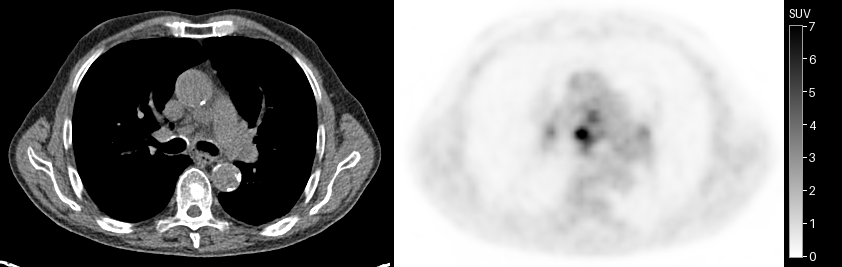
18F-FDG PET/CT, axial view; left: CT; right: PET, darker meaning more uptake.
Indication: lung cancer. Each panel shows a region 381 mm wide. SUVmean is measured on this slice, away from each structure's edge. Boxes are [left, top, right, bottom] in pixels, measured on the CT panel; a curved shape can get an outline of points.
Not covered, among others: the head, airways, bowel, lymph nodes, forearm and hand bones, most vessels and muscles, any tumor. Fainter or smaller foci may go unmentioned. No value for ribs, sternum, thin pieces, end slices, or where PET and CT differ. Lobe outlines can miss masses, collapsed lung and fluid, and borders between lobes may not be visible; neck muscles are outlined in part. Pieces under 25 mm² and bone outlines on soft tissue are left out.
Chest.
On this slice:
Left lower lobe: [219, 161, 309, 225]; SUVmean about 0.4
Right lower lobe: outline 182,155 191,162 175,180 166,205 152,216 136,220 147,206 161,173 173,158; SUVmean about 0.6
Left upper lobe: [204, 37, 315, 169]; SUVmean about 0.3
Right upper lobe: [73, 38, 206, 222]; SUVmean about 0.4
Aorta: [175, 69, 211, 106] and [212, 161, 240, 191]; SUVmean about 1.7
Pulmonary artery: [212, 97, 254, 160]; SUVmean about 1.9
Left deep back muscles: [201, 229, 237, 246]; SUVmean about 0.8
Right deep back muscles: [148, 227, 189, 245]; SUVmean about 0.9
Left scapula: outline 353,152 359,154 357,162 338,172 332,182 327,201 310,214 310,210 326,196 328,185 338,164
Right scapula: outline 30,148 39,158 51,164 59,191 77,204 79,210 73,209 60,198 46,171 36,168 31,163 28,156
Sternum: [179, 23, 216, 37]
Vertebrae (parts of two levels): [156, 169, 227, 233] and [190, 232, 198, 246]; SUVmean about 1.6
Right ribs: [73, 53, 98, 91] and [64, 121, 70, 149] and [70, 169, 81, 199] and [99, 218, 133, 232]
Left ribs: [296, 58, 320, 100] and [316, 127, 323, 159] and [305, 172, 318, 202] and [260, 218, 295, 235]
A focus of increased uptake lies in the chest, near the midline, at [179, 109, 210, 153]; peak over SUV 7, where the scale ends. There is a focus of increased uptake in the chest, right of the midline, next to the right upper lobe (peak SUV 3.5 in this picture), at [153, 128, 159, 135].